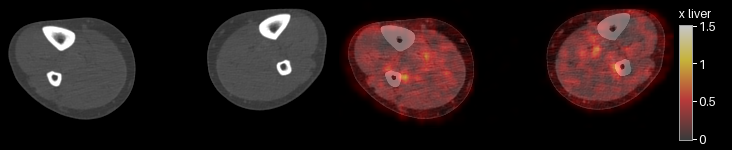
[18F]FDG PET/CT, transverse slice (bone window); CT on the left, PET fused with CT on the right.
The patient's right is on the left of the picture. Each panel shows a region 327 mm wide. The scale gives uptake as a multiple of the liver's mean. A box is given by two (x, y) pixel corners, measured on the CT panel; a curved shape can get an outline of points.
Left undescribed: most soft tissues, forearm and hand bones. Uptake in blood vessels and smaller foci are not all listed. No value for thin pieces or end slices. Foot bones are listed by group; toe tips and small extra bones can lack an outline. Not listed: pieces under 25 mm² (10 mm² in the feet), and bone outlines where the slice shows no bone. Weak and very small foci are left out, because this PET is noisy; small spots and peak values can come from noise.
Lower legs.
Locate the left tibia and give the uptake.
At (258, 13)-(290, 40); mean uptake 0.1 times the liver's.
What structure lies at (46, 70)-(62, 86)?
Right fibula.
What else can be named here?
Left fibula: (276, 59)-(291, 75)
Right tibia: (42, 25)-(75, 51); mean uptake 0.1 times the liver's